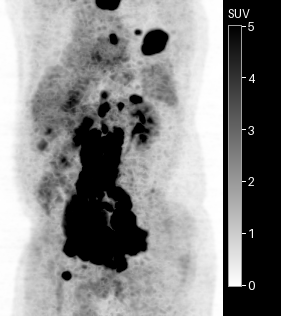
MIP of an FDG PET scan, seen from 35° left of the front (left anterior oblique), from the shoulders to the upper thighs; darker means more uptake.
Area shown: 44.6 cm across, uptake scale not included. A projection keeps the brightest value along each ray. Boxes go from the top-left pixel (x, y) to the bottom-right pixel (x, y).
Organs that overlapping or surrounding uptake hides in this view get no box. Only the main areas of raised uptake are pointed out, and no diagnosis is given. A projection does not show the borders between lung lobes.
[{"structure": "heart", "location": "(59, 29) to (131, 84)", "uptake": "peak SUV 4.5 in this picture"}, {"structure": "spleen", "location": "(132, 62) to (179, 109)", "uptake": "projected value about SUV 2.2"}, {"structure": "liver", "location": "(29, 68) to (106, 154)", "uptake": "projected value about SUV 2.7"}, {"structure": "left kidney", "location": "(119, 93) to (162, 153)", "uptake": "peak above SUV 5, the top of the scale"}, {"structure": "right kidney", "location": "(59, 108) to (104, 169)", "uptake": "peak above SUV 5, the top of the scale"}]
There is a focus of increased uptake in the chest, left of the midline (peak above SUV 5, the top of the scale), at (93, 0) to (120, 10). Increased uptake in the chest, left of the midline covers (139, 27) to (169, 55) (peak above SUV 5, the top of the scale). Focal uptake in the chest, near the midline, at (106, 33) to (119, 44): peak above SUV 5, the top of the scale. Focal uptake in the chest, left of the midline, at (133, 29) to (142, 36): peak above SUV 5, the top of the scale. Focal uptake over the aorta, at (100, 90) to (108, 99): peak above SUV 5, the top of the scale. Focal uptake over the liver, at (66, 99) to (78, 104): peak above SUV 5, the top of the scale.
There is also increased uptake at (61, 125) to (148, 273), (96, 101) to (111, 118) and (61, 270) to (72, 280) on this projection (highest among them: peak above SUV 5, the top of the scale).